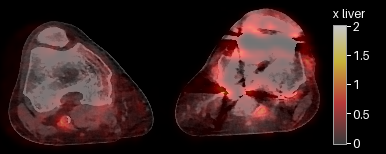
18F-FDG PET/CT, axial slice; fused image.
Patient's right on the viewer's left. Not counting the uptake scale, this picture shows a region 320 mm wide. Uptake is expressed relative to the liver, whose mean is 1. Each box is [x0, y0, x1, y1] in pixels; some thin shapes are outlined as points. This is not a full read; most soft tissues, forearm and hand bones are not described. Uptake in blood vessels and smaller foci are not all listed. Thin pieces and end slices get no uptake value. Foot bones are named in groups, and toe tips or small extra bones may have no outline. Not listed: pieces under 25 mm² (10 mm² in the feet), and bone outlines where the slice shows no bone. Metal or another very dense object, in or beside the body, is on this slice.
Level of the knees.
Left femur, [218, 27, 306, 99], mean uptake 0.2 times the liver's. The right femur is at [24, 43, 112, 111], mean uptake 0.1 times the liver's. Left patella, [250, 15, 293, 31], mean uptake 0.4 times the liver's. The right patella is at [36, 26, 68, 45], mean uptake 0.2 times the liver's.